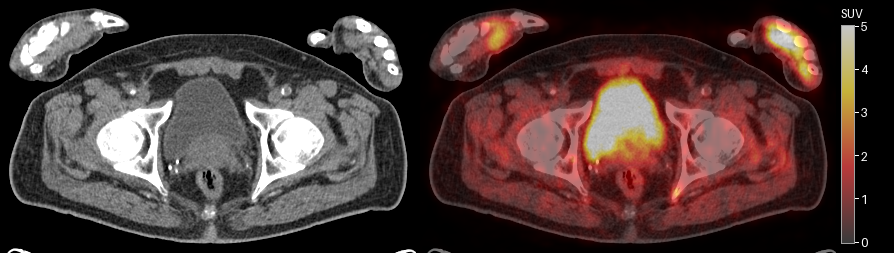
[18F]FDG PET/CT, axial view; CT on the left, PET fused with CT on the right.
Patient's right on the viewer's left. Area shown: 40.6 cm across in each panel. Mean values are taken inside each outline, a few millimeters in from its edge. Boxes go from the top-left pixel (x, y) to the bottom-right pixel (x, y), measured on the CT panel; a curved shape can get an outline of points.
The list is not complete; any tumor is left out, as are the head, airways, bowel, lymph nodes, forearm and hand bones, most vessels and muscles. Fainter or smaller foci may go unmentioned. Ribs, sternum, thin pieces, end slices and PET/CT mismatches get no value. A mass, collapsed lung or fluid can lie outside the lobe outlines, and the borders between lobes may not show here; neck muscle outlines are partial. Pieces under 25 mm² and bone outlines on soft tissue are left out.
Pelvic level.
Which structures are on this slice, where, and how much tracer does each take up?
The bladder is at (164, 78) to (246, 157), peak above the display maximum of SUV 5. Left external iliac or femoral artery: (280, 84) to (292, 95). Right external iliac or femoral artery: (126, 84) to (135, 94). Left external iliac or femoral vein at (268, 89) to (281, 102). Right external iliac or femoral vein: (136, 87) to (149, 102). The left gluteus maximus is at outline (365, 172) (372, 172) (372, 185) (352, 199) (261, 225) (237, 226) (231, 219) (240, 210) (287, 193) (339, 183), mean SUV 0.9. Right gluteus maximus outline (51, 172) (82, 183) (113, 187) (170, 207) (181, 215) (182, 223) (168, 226) (143, 222) (92, 203) (71, 199) (48, 183): mean SUV 0.9. Left gluteus medius at (336, 167) to (355, 179). Right gluteus medius, (46, 120) to (75, 172), mean SUV 0.9. Left gluteus minimus at (330, 138) to (343, 160) and (342, 124) to (346, 134). Right gluteus minimus: outline (73, 135) (79, 151) (96, 161) (101, 168) (91, 168) (71, 159) (65, 146). The left iliopsoas muscle is at (283, 87) to (326, 112), mean SUV 0.9. The right iliopsoas muscle is at (94, 87) to (129, 109), mean SUV 0.9. Left pelvic bone around the acetabulum outline (245, 103) (259, 109) (290, 113) (282, 120) (284, 122) (282, 120) (270, 130) (270, 148) (274, 153) (278, 150) (282, 155) (298, 160) (303, 166) (298, 171) (271, 180) (255, 197) (253, 193) (262, 174) (262, 146) (259, 127) (245, 112): mean SUV 1.1. The right pelvic bone around the acetabulum is at (114, 101) to (172, 191), mean SUV 1.1. The coccyx or lowest sacrum is at (205, 209) to (215, 217). Left femur (273, 116) to (323, 163): mean SUV 0.7. The right femur is at (96, 117) to (143, 163), mean SUV 0.6.
There is a focus of increased uptake in or next to an elbow, forearm or hand (peak above the display maximum of SUV 5), at (349, 28) to (378, 51).